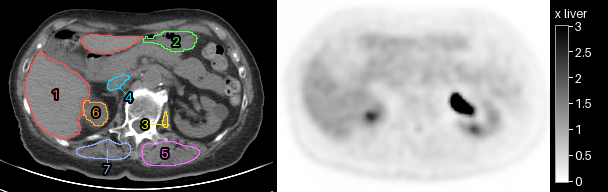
PET/CT with FDG, transverse slice; CT on the left, PET in inverted gray scale on the right.
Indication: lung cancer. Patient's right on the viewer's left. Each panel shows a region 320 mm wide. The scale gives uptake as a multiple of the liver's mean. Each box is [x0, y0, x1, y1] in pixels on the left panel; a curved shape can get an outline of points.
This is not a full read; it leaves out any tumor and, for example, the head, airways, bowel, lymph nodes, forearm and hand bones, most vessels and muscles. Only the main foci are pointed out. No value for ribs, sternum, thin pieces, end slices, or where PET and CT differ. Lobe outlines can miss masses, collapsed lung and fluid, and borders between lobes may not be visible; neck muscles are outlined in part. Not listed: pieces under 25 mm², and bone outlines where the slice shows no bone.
The slice passes through the abdomen.
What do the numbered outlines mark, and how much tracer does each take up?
1: liver, here 1.0 times the whole liver's mean
2: stomach with its contents, about 0.8 x liver
3: left psoas muscle
4: IVC
5: left paraspinal muscles, about 0.4 x liver
6: right kidney
7: right paraspinal muscles, about 0.4 x liver
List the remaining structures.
Gallbladder: [45, 39, 83, 69]
Left kidney: [173, 96, 226, 136]; about 1.1 x liver
Pancreas: [103, 43, 179, 79]; about 0.8 x liver
Aorta: [141, 66, 162, 88]; about 0.8 x liver
Right psoas muscle: [116, 114, 119, 121]
Vertebra: [109, 90, 165, 143]; about 0.6 x liver
Right ribs: [23, 60, 28, 71] and [24, 99, 29, 112] and [87, 135, 98, 139] and [56, 139, 67, 145]
Left ribs: [239, 68, 245, 77] and [242, 96, 246, 108] and [216, 131, 226, 140]
Increased uptake in or close to the left kidney lies at [173, 93, 196, 114]; peak above the display maximum of 3 x liver. On PET there is increased uptake at [89, 113, 98, 120], in or next to the right kidney (up to 2.5 x liver).